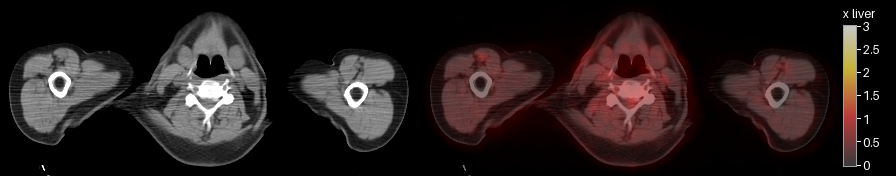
PET/CT with FDG, axial view; left: CT; right: fused PET/CT.
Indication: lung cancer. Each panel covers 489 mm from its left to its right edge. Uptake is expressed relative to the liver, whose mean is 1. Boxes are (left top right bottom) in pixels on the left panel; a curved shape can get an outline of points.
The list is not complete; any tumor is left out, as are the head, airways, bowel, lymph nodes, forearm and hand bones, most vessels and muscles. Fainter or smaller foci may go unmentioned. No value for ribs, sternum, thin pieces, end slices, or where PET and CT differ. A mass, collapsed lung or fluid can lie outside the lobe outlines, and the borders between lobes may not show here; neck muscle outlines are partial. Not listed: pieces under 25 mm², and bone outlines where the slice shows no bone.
The slice passes through the middle of the neck.
The left humerus is at (345 82 367 107), mean uptake 0.2 times the liver's. Right humerus (49 71 69 97): mean uptake 0.1 times the liver's. The cervical vertebrae (parts of two levels) are at (197 80 233 107) and (188 84 193 88) and (186 94 217 114) and (203 112 213 128), mean uptake 0.7 times the liver's.